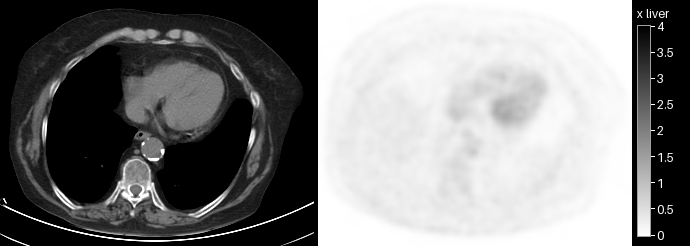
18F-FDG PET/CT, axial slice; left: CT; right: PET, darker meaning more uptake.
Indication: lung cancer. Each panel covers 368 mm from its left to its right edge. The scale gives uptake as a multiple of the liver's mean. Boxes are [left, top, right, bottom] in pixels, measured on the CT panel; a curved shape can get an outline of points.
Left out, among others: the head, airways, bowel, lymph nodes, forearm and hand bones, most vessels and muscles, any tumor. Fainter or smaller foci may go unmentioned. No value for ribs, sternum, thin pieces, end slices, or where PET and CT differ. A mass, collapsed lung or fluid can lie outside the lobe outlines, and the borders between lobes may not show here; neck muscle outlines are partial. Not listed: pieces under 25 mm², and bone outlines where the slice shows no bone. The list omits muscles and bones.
Thoracic level.
[{"structure": "lower lobe of the left lung", "location": "[157, 133, 249, 209]", "uptake": "about 0.2 x liver"}, {"structure": "lower lobe of the right lung", "location": "[47, 94, 136, 202]", "uptake": "about 0.3 x liver"}, {"structure": "middle lobe of the right lung", "location": "[55, 46, 121, 103]", "uptake": "about 0.1 x liver"}, {"structure": "upper lobe of the left lung", "location": "[214, 100, 251, 135]", "uptake": "about 0.1 x liver"}, {"structure": "heart muscle", "location": "outline 205,69 222,79 225,87 222,103 215,116 203,128 182,132 172,123 189,124 203,117 219,95 218,81 210,76 195,80 176,95 164,111 163,96 185,77", "uptake": "about 0.6 x liver"}, {"structure": "left atrium", "location": "[163, 114, 171, 123]"}, {"structure": "right atrium", "location": "[123, 75, 159, 121]", "uptake": "about 0.5 x liver"}, {"structure": "left ventricle", "location": "[165, 77, 219, 123]", "uptake": "about 1.0 x liver"}, {"structure": "right ventricle", "location": "[145, 59, 204, 97]", "uptake": "about 0.5 x liver"}, {"structure": "aorta", "location": "[141, 137, 163, 159]", "uptake": "about 0.6 x liver"}, {"structure": "IVC", "location": "[136, 117, 146, 122]"}]